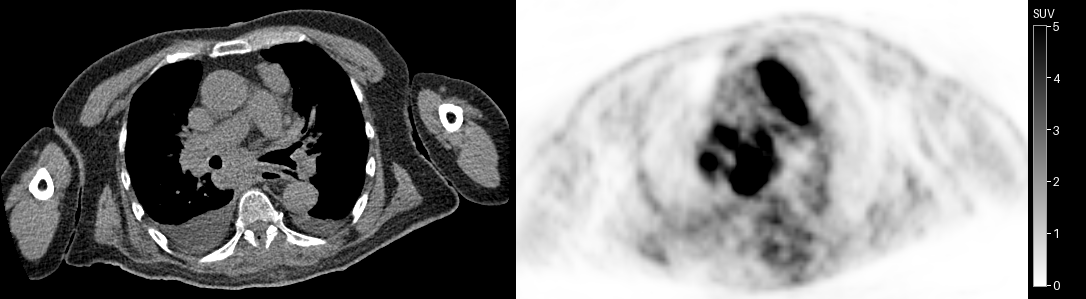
FDG PET/CT, axial slice; CT on the left, PET in inverted gray scale on the right.
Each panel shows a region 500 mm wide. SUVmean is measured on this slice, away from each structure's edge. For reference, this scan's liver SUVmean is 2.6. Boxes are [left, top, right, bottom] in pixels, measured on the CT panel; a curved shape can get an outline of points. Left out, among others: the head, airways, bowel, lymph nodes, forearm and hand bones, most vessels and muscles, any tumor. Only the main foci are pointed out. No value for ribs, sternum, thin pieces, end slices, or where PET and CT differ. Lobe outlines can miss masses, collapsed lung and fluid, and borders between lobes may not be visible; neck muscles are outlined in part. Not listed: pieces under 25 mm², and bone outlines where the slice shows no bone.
Chest.
[{"structure": "left lower lobe", "location": "[307, 139, 368, 218]", "uptake": "SUVmean about 0.6, well below the liver"}, {"structure": "right lower lobe", "location": "[132, 173, 228, 222]", "uptake": "SUVmean about 1.2, below the liver"}, {"structure": "left upper lobe", "location": "[261, 43, 365, 155]", "uptake": "SUVmean about 0.7, well below the liver"}, {"structure": "right upper lobe", "location": "[126, 62, 200, 181]", "uptake": "SUVmean about 0.5, well below the liver"}, {"structure": "aorta", "location": "[201, 71, 247, 113] and [283, 179, 317, 213]", "uptake": "SUVmean about 2.5, similar to the liver"}, {"structure": "pulmonary artery", "location": "[201, 91, 282, 150]", "uptake": "overlapped by the focus"}, {"structure": "left deep back muscles", "location": "[269, 240, 307, 264]", "uptake": "SUVmean about 3.0"}, {"structure": "right deep back muscles", "location": "[224, 245, 260, 267]", "uptake": "SUVmean about 2.4"}, {"structure": "left humerus", "location": "[439, 104, 462, 131]", "uptake": "SUVmean about 0.8"}, {"structure": "right humerus", "location": "[29, 167, 53, 200]", "uptake": "SUVmean about 0.9"}, {"structure": "sternum", "location": "[213, 39, 250, 55]"}, {"structure": "vertebrae (parts of two levels)", "location": "[238, 191, 276, 224] and [268, 226, 276, 233] and [246, 231, 253, 235] and [244, 233, 276, 249]", "uptake": "SUVmean about 2.9"}, {"structure": "right ribs", "location": "[149, 54, 180, 75] and [120, 126, 125, 152] and [121, 173, 130, 188] and [132, 203, 143, 219] and outline 237,224 241,226 242,234 229,254 221,259 203,261 204,257 230,241 237,231 and [149, 229, 171, 253]"}, {"structure": "left ribs", "location": "[351, 80, 362, 101] and [366, 123, 373, 138] and [366, 159, 374, 176] and [352, 196, 367, 224] and outline 279,214 282,223 288,229 322,242 312,245 295,243 277,226 276,220"}]
Increased uptake in the chest, near the midline, next to the pulmonary artery and the left upper lobe covers [237, 57, 299, 131] (peak over SUV 5, where the scale ends). Increased uptake in the chest, right of the midline, next to the pulmonary artery and the right lower lobe covers [182, 122, 263, 197] (peak over SUV 5, where the scale ends). There is a focus of increased uptake in the chest, near the midline, next to the spine (peak SUV 4.4 in this picture), at [253, 217, 265, 224]. There is a focus of increased uptake at the edge of the pulmonary artery (peak SUV 4.3 in this picture), at [257, 126, 266, 131]. At the edge of a vertebra, degenerative change or muscle can take up FDG; infection, inflammation or a tumor can look the same.